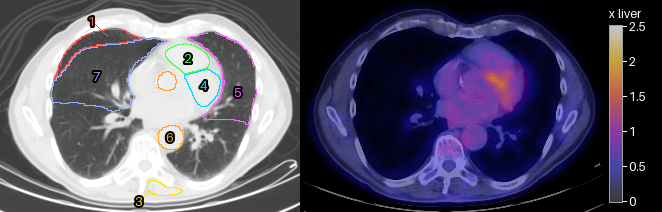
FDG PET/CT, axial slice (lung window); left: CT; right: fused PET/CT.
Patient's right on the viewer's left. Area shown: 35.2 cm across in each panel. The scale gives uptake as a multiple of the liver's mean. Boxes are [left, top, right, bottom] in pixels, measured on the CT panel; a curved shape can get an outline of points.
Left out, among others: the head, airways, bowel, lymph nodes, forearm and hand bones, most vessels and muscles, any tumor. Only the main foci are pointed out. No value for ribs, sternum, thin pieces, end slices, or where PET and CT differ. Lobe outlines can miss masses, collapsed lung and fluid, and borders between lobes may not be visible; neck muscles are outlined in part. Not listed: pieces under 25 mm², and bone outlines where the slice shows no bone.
Thoracic level.
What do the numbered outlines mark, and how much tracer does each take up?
1: right upper lobe
2: right ventricle, mean uptake 0.8 times the liver's
3: left deep back muscles, mean uptake 0.4 times the liver's
4: myocardium, mean uptake 1.4 times the liver's
5: left upper lobe, mean uptake 0.2 times the liver's
6: aorta, mean uptake 0.8 times the liver's
7: right middle lobe, mean uptake 0.2 times the liver's
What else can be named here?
Left lower lobe: [167, 117, 248, 180]; mean uptake 0.3 times the liver's
Right lower lobe: [49, 103, 142, 179]; mean uptake 0.2 times the liver's
Left atrium: [135, 93, 193, 122]; mean uptake 0.8 times the liver's
Right atrium: [129, 58, 155, 94]; mean uptake 0.7 times the liver's
Left ventricle: [178, 79, 191, 94]
Right deep back muscles: [109, 180, 137, 193]
Left scapula: [258, 111, 272, 131]
Right scapula: [23, 107, 41, 134]
Sternum: [148, 26, 176, 37]
Vertebrae (parts of two levels): [116, 136, 172, 185] and [139, 178, 145, 192]; mean uptake 0.7 times the liver's
Right ribs: [77, 23, 96, 37] and [53, 50, 62, 66] and [46, 75, 52, 89] and [46, 100, 51, 118] and [51, 139, 62, 167] and outline 128,158 130,163 122,167 117,176 115,178 112,177 110,182 95,186 87,186 82,183 82,180 97,180 113,174
Left ribs: [252, 55, 259, 70] and [256, 80, 262, 94] and [251, 105, 257, 120] and [238, 135, 248, 158] and [185, 176, 222, 189]